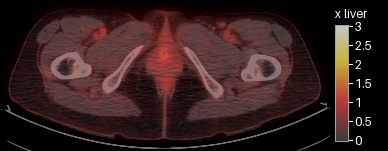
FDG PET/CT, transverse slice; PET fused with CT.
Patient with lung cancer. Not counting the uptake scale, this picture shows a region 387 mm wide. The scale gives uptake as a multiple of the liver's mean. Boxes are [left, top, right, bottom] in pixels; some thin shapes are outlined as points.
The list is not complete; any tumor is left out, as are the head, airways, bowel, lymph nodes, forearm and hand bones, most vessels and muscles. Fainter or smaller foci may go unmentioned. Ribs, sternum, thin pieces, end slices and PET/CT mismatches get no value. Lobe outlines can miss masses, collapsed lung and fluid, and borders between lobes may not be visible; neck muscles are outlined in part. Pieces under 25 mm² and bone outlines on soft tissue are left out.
Pelvic level.
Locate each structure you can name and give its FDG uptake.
[{"structure": "left gluteus maximus", "location": "[190, 86, 278, 120]", "uptake": "about 0.2 x liver"}, {"structure": "right gluteus maximus", "location": "[46, 83, 137, 115]", "uptake": "about 0.3 x liver"}, {"structure": "left iliopsoas muscle", "location": "[243, 48, 250, 54]"}, {"structure": "left ischiopubic ramus and ischium", "location": "outline 183,47 193,52 205,71 221,86 222,93 219,97 215,98 209,92 197,68 183,51", "uptake": "about 0.4 x liver"}, {"structure": "right ischiopubic ramus and ischium", "location": "outline 140,46 142,47 123,72 117,86 105,93 104,80 135,48", "uptake": "about 0.4 x liver"}, {"structure": "left femur", "location": "[242, 54, 281, 81]", "uptake": "about 0.2 x liver"}, {"structure": "right femur", "location": "[51, 52, 90, 79]", "uptake": "about 0.3 x liver"}]